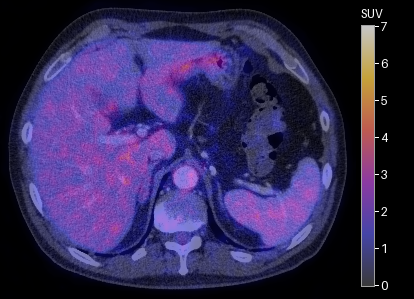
FDG PET/CT, axial view; fused image.
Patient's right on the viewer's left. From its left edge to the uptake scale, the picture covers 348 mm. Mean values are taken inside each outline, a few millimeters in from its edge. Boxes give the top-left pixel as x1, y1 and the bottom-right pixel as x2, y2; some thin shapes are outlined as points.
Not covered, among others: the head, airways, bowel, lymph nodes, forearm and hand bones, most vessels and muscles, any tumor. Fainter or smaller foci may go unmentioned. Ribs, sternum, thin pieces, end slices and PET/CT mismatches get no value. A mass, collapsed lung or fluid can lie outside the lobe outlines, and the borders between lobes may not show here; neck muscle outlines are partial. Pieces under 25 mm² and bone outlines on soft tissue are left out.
Abdominal level.
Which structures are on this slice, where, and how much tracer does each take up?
Left adrenal gland: x1=218 y1=186 x2=221 y2=201. The right adrenal gland is at x1=139 y1=162 x2=157 y2=202. The gallbladder is at x1=94 y1=94 x2=109 y2=111. The liver is at x1=30 y1=38 x2=220 y2=251, SUVmean 2.0. Left lower lobe at x1=208 y1=209 x2=235 y2=245. The right lower lobe is at x1=138 y1=232 x2=147 y2=245. Spleen, x1=224 y1=157 x2=318 y2=245, SUVmean 2.1. Stomach, x1=179 y1=48 x2=240 y2=96, SUVmean 1.8. The aorta is at x1=173 y1=166 x2=197 y2=188, SUVmean 2.0. Inferior vena cava at x1=148 y1=149 x2=164 y2=159. The portal and splenic vein is at x1=96 y1=134 x2=134 y2=144 and x1=245 y1=183 x2=272 y2=193 and x1=136 y1=125 x2=146 y2=136. Left deep back muscles x1=188 y1=248 x2=247 y2=273: SUVmean 0.7. Right deep back muscles, x1=119 y1=252 x2=178 y2=273, SUVmean 0.8. Vertebra: x1=155 y1=203 x2=203 y2=231 and outline 167,242 178,245 200,242 197,248 193,248 186,254 184,259 186,273 179,273 181,257 174,248 168,248 165,245. Right ribs at x1=44 y1=54 x2=69 y2=81 and x1=22 y1=123 x2=30 y2=144 and x1=30 y1=185 x2=43 y2=214 and x1=133 y1=248 x2=146 y2=259 and x1=70 y1=249 x2=100 y2=265. Left ribs at x1=285 y1=58 x2=307 y2=84 and x1=321 y1=112 x2=327 y2=130 and x1=322 y1=165 x2=331 y2=188 and x1=287 y1=225 x2=311 y2=248 and x1=231 y1=251 x2=249 y2=261.